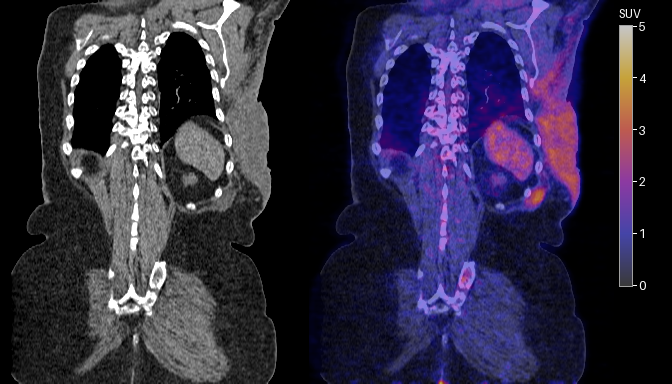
18F-FDG PET/CT, coronal view; left: CT; right: fused PET/CT.
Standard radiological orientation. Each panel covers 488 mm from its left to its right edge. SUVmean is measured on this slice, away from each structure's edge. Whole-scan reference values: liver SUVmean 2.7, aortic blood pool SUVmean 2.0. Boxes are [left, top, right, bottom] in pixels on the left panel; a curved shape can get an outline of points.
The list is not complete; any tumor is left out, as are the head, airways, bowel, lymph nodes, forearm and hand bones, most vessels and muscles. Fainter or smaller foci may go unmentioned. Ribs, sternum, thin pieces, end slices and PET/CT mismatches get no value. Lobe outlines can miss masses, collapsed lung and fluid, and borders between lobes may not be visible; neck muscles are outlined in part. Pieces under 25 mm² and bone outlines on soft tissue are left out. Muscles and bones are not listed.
The plane lies in the back part of the trunk.
Anatomy and uptake:
Left kidney: [181, 172, 198, 184]
Liver: [79, 148, 86, 153]
Lower lobe of the left lung: [157, 52, 215, 145]; mean SUV 1.1, below the liver
Lower lobe of the right lung: [71, 56, 121, 153]; mean SUV 0.8, well below the liver
Upper lobe of the left lung: [161, 32, 209, 74]; mean SUV 0.7, well below the liver
Upper lobe of the right lung: [88, 45, 116, 59]
Spleen: [173, 122, 224, 181]; mean SUV 2.2, below the liver